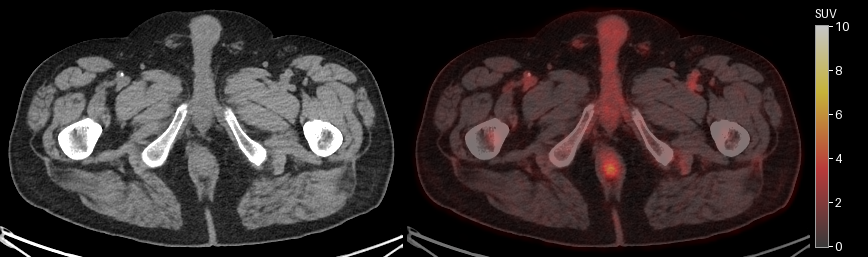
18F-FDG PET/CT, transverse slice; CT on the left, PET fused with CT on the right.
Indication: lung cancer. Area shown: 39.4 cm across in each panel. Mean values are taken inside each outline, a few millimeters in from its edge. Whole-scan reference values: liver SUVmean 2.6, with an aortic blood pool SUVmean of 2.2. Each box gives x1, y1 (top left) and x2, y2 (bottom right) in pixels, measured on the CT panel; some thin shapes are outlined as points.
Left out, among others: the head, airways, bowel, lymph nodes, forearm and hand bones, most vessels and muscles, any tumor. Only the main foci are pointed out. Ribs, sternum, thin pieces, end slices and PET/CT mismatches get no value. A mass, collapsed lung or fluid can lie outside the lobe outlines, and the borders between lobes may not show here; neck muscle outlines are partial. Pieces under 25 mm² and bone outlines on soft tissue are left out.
Pelvis.
Outlined structures:
- Left gluteus maximus: x1=242 y1=170 x2=350 y2=226; SUVmean 0.6
- Right gluteus maximus: x1=55 y1=170 x2=179 y2=226; SUVmean 0.6
- Left iliopsoas: x1=303 y1=98 x2=311 y2=110
- Right iliopsoas: x1=89 y1=92 x2=104 y2=117; SUVmean 0.6
- Left inferior pubic (ischiopubic) ramus and ischium: outline 224,107 232,112 243,132 264,149 265,157 260,164 251,162 240,148 224,118; SUVmean 1.0
- Right inferior pubic (ischiopubic) ramus and ischium: outline 184,103 186,114 164,160 157,166 148,166 142,159 142,152 168,128 177,109; SUVmean 1.2
- Left femur: x1=303 y1=119 x2=342 y2=156; SUVmean 0.7
- Right femur: x1=58 y1=118 x2=101 y2=159; SUVmean 0.8
There is also increased uptake at x1=198 y1=164 x2=208 y2=173 (peak SUV 5.0 in this picture), outside the named organs.